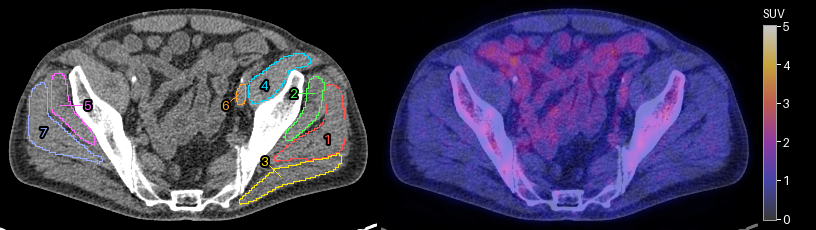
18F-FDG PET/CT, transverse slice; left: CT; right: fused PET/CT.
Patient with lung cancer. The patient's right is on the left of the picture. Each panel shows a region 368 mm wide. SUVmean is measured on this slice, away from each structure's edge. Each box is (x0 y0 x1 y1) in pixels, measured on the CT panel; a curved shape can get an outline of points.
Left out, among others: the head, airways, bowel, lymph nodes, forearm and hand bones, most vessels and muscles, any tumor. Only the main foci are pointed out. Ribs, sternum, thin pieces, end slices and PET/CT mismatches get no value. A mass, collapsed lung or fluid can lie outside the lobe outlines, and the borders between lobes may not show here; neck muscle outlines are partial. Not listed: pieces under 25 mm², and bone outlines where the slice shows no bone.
The slice passes through the pelvis.
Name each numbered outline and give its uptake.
1: left gluteus medius, mean SUV 1.0
2: left gluteus minimus, mean SUV 0.9
3: left gluteus maximus, mean SUV 0.9
4: left iliopsoas muscle, mean SUV 0.9
5: right gluteus minimus, mean SUV 1.0
6: left iliac vein
7: right gluteus medius, mean SUV 1.0
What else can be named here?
Left iliac artery: (240 70 251 83)
Right iliac artery: (126 68 135 81)
Right iliac vein: (131 81 139 100)
Right gluteus maximus: outline 31,147 91,168 118,182 138,201 138,206 128,206 78,184 49,177 29,160; mean SUV 0.8
Right iliopsoas muscle: (68 53 127 107); mean SUV 1.0
Left iliac bone: outline 293,70 299,71 304,79 298,114 259,159 242,187 240,153 248,149 257,107 279,94; mean SUV 1.6
Right iliac bone: outline 74,67 81,68 94,94 118,111 122,132 130,144 130,183 125,183 120,177 94,131 75,110 69,80; mean SUV 1.6
Sacrum: outline 132,156 135,156 139,171 150,184 151,191 163,201 168,201 174,190 201,190 203,198 213,198 226,185 234,183 237,173 241,187 227,206 209,201 199,211 174,211 164,201 148,204 134,191; mean SUV 1.1